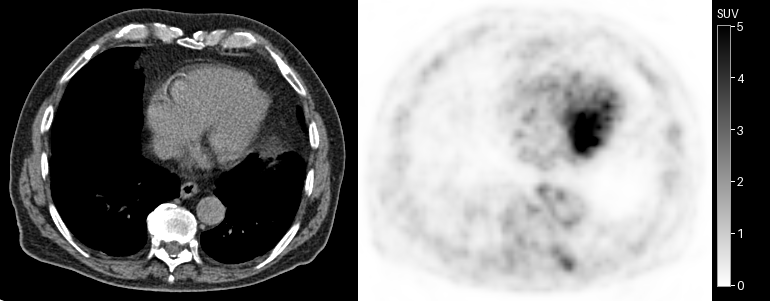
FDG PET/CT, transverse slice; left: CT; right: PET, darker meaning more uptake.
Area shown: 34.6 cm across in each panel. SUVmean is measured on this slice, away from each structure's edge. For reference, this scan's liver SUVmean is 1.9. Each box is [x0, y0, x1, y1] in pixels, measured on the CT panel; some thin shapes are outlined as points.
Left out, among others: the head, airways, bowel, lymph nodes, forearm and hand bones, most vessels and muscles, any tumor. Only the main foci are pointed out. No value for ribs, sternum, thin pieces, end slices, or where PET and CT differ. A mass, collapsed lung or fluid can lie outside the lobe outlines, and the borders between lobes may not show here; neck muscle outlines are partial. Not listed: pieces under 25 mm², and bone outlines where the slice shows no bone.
The slice passes through the chest.
Anatomy and uptake:
Lower lobe of the left lung: [201, 152, 304, 263]; mean SUV 0.3, well below the liver
Lower lobe of the right lung: [50, 136, 178, 255]; mean SUV 0.4, well below the liver
Middle lobe of the right lung: [51, 48, 143, 155]; mean SUV 0.3, well below the liver
Upper lobe of the left lung: [298, 109, 303, 121]
Heart muscle: [202, 85, 271, 163]; mean SUV 3.5, above the liver
Left atrium: [190, 155, 206, 164]
Right atrium: [145, 90, 195, 157]; mean SUV 1.1, below the liver
Left ventricle: [210, 144, 215, 149]
Right ventricle: [175, 65, 254, 128]; mean SUV 1.8, similar to the liver
Aorta: [196, 196, 226, 225]; mean SUV 1.2, below the liver
IVC: [153, 142, 169, 158]
Left paraspinal muscles: [176, 266, 221, 281]; mean SUV 0.8
Right paraspinal muscles: [128, 262, 166, 278]; mean SUV 1.1
Sternum: [178, 38, 202, 48]
Vertebrae (parts of two levels): [185, 212, 195, 226] and [158, 218, 195, 243] and [181, 250, 189, 255] and [156, 252, 190, 270]
Right ribs: [61, 50, 90, 81] and [41, 107, 52, 132] and [42, 153, 47, 180] and [50, 207, 87, 257] and [148, 239, 157, 257]
Left ribs: [281, 64, 304, 95] and [310, 122, 317, 148] and [305, 170, 312, 195] and [255, 226, 297, 268] and [190, 240, 201, 262]
Focal uptake in the chest, left of the midline, next to the left paraspinal muscles and the lower lobe of the left lung, at [203, 258, 214, 269]: SUV up to 3.3 here.